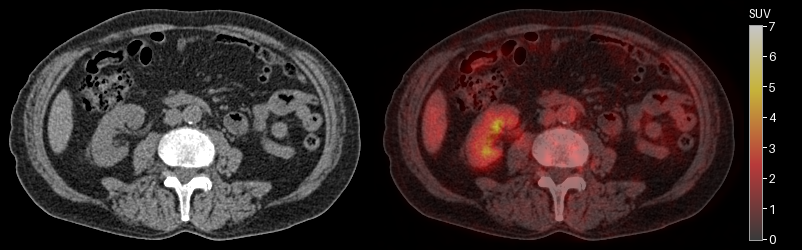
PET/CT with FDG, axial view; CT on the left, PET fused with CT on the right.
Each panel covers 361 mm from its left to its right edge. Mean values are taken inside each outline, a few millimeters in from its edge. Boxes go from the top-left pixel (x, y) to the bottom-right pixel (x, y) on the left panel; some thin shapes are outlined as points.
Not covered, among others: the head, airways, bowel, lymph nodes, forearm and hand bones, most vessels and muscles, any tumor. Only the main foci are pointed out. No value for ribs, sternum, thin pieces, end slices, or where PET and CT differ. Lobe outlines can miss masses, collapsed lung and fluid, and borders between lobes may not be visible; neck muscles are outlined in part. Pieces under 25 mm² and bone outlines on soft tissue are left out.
Abdominal level.
| Structure | Location | Uptake |
|---|---|---|
| right kidney | (92, 104) to (145, 165) | SUVmean about 2.5 |
| liver | (47, 89) to (72, 153) | SUVmean about 1.8 |
| aorta | (182, 106) to (201, 123) | SUVmean about 1.8 |
| inferior vena cava | (164, 109) to (181, 125) | - |
| left deep back muscles | (193, 186) to (251, 227) | SUVmean about 0.7 |
| right deep back muscles | (118, 188) to (177, 228) | SUVmean about 0.7 |
| left psoas | (215, 134) to (240, 171) | SUVmean about 0.8 |
| right psoas | (133, 134) to (158, 170) | SUVmean about 1.1 |
| vertebrae (parts of two levels) | (158, 129) to (214, 166) and outline (169, 177) (175, 178) (182, 186) (193, 178) (201, 178) (206, 184) (206, 190) (198, 187) (189, 195) (186, 220) (181, 216) (178, 192) (164, 183) and (206, 178) to (211, 188) | SUVmean about 1.1 |
On PET there is increased uptake at (119, 121) to (127, 131), in or next to the right kidney (peak SUV 4.8 in this picture).